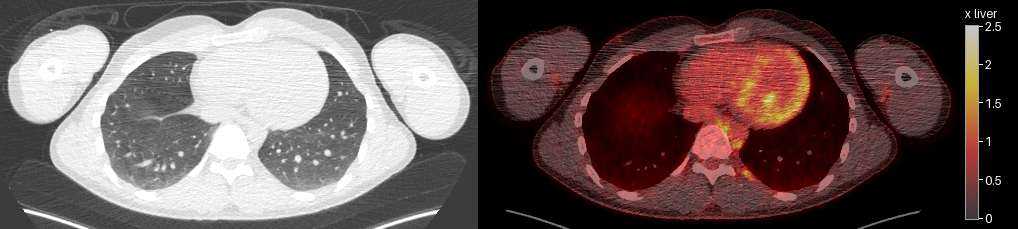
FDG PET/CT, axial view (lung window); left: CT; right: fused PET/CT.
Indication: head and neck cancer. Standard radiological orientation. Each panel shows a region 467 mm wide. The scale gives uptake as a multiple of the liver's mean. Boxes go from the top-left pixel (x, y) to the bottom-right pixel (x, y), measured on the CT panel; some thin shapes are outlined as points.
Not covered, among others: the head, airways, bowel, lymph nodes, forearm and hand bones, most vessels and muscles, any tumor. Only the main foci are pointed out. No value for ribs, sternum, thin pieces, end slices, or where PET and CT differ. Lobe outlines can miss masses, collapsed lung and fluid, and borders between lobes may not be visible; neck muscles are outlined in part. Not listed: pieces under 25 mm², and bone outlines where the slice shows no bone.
Thoracic level.
The left lower lobe is at (257, 110) to (365, 190), mean uptake 0.3 times the liver's. Right lower lobe, (101, 90) to (218, 190), mean uptake 0.3 times the liver's. Right middle lobe, (118, 53) to (195, 98), mean uptake 0.2 times the liver's. Left upper lobe, (316, 52) to (365, 114), mean uptake 0.2 times the liver's. Myocardium outline (295, 46) (311, 49) (319, 57) (327, 72) (327, 96) (307, 121) (290, 127) (275, 127) (252, 113) (247, 97) (261, 72) (278, 55): mean uptake 1.1 times the liver's. Right atrium, (194, 74) to (236, 104), mean uptake 0.7 times the liver's. Left ventricle (260, 54) to (320, 118): mean uptake 1.0 times the liver's. Right ventricle (203, 40) to (294, 97): mean uptake 0.8 times the liver's. Aorta, (247, 124) to (266, 144), mean uptake 0.9 times the liver's. The inferior vena cava is at (201, 105) to (232, 121), mean uptake 0.8 times the liver's. Left deep back muscles, (235, 177) to (285, 208), mean uptake 0.2 times the liver's. Right deep back muscles, (173, 174) to (225, 205), mean uptake 0.3 times the liver's. The left humerus is at (413, 66) to (435, 87), mean uptake 0.1 times the liver's. Right humerus, (39, 58) to (61, 79), mean uptake 0.1 times the liver's. Sternum at (212, 30) to (253, 44). Vertebra (210, 125) to (248, 158) and (210, 165) to (251, 184): mean uptake 0.8 times the liver's. Right ribs: (126, 56) to (149, 72) and (100, 92) to (107, 105) and (93, 114) to (98, 125) and (96, 137) to (103, 152) and (190, 159) to (205, 176) and (105, 166) to (118, 185) and (136, 192) to (158, 199). Left ribs at (330, 50) to (348, 69) and (366, 94) to (372, 107) and (368, 119) to (373, 130) and (359, 144) to (366, 161) and (336, 176) to (351, 190) and (293, 193) to (313, 199).
A focus of increased uptake lies in the chest, near the midline, next to the spine and the aorta, at (234, 120) to (245, 131); peak uptake 1.9 times the liver's mean. At the edge of a vertebra, degenerative change or muscle can take up FDG; infection, inflammation or a tumor can look the same.